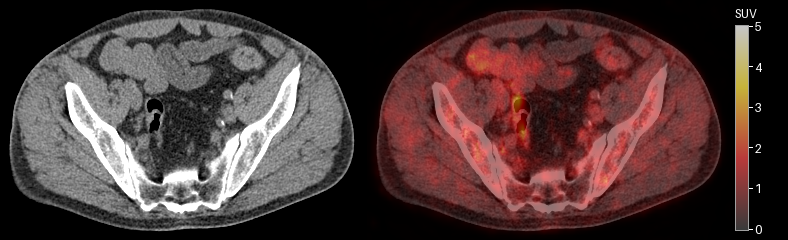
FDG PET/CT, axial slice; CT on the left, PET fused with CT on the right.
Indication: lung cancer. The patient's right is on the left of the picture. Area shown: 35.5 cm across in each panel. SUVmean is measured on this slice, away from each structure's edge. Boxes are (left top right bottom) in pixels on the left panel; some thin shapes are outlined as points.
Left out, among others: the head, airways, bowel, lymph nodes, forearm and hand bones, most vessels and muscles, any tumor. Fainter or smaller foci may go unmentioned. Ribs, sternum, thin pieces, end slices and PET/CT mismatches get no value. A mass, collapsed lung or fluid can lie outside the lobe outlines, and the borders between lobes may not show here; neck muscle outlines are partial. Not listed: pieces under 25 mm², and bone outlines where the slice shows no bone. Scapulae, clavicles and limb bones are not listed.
The slice passes through the pelvis.
The left iliac artery is at (224 90 232 98). The right iliac artery is at (125 79 135 89). Left iliac vein at (222 103 235 122). Right iliac vein: (130 88 141 109). Left gluteus maximus outline 318,154 328,154 331,159 331,166 320,178 246,209 232,209 239,196 262,180: mean SUV 0.7. The right gluteus maximus is at outline 28,151 61,160 104,187 123,194 140,213 137,216 122,215 47,186 28,164, mean SUV 0.9. The left gluteus medius is at outline 319,80 328,83 337,105 335,138 320,149 261,172 270,154 309,116 313,91, mean SUV 0.9. The right gluteus medius is at outline 35,85 43,93 52,122 73,145 100,163 104,170 101,175 66,156 48,155 28,146 22,132 22,99 28,88, mean SUV 1.0. The left gluteus minimus is at outline 306,71 318,77 308,109 294,129 275,141 273,137 295,109 299,77, mean SUV 0.8. The right gluteus minimus is at outline 50,77 58,83 67,115 86,137 89,149 70,138 56,119 45,89 45,80, mean SUV 0.9. The left iliopsoas muscle is at (232 56 294 121), mean SUV 0.8. Right iliopsoas muscle, (61 60 128 122), mean SUV 0.9. The left pelvic bone is at outline 298,65 291,115 271,137 240,189 225,196 239,136 272,107 282,82, mean SUV 1.4. Right pelvic bone outline 68,82 80,88 92,109 114,128 123,142 132,192 125,192 116,183 90,140 70,116 65,90: mean SUV 1.4. Sacrum (127 139 237 212): mean SUV 1.0.